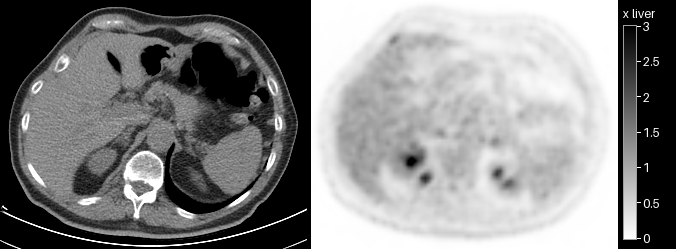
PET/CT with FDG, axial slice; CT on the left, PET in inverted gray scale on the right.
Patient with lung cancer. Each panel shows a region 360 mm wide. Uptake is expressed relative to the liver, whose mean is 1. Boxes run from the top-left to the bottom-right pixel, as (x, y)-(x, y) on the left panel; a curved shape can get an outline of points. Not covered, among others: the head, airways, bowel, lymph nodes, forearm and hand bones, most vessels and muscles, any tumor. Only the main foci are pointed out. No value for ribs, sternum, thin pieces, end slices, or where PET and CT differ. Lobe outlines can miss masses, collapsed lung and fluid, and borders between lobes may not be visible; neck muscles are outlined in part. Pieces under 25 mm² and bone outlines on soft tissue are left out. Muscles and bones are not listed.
Level of the lung bases and upper abdomen.
Structures:
Left adrenal: (186, 138)-(193, 154)
Right adrenal: (115, 127)-(134, 145)
Left kidney: (193, 173)-(200, 180)
Right kidney: (88, 149)-(116, 173); about 2.5 x liver
Liver: (26, 32)-(165, 194); here 1.0 times the whole liver's mean
Lower lobe of the left lung: outline (171, 147) (166, 169) (177, 190) (190, 199) (207, 205) (220, 204) (235, 196) (237, 198) (209, 212) (195, 213) (180, 207) (166, 190) (166, 161)
Pancreas: (145, 81)-(192, 128); about 0.5 x liver
Spleen: (202, 126)-(261, 192); about 0.8 x liver
Stomach with its contents: (139, 42)-(192, 81) and (192, 97)-(207, 119); about 0.4 x liver
Aorta: (147, 126)-(173, 150); about 0.8 x liver
IVC: (129, 114)-(148, 125)
Portal or splenic vein: (112, 101)-(139, 110)
On PET there is increased uptake at (184, 170)-(189, 175), in or next to the left kidney (up to 2.3 x liver). Increased uptake in or close to the right kidney lies at (94, 155)-(110, 167); peak above the display maximum of 3 x liver.
Focal uptake in the lower chest or upper abdomen, right of the midline, at (110, 175)-(117, 181): up to 2.5 x liver.